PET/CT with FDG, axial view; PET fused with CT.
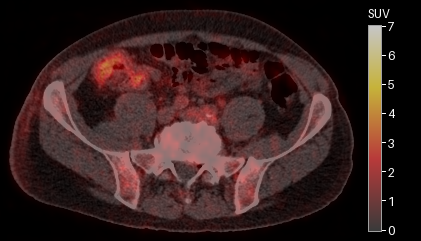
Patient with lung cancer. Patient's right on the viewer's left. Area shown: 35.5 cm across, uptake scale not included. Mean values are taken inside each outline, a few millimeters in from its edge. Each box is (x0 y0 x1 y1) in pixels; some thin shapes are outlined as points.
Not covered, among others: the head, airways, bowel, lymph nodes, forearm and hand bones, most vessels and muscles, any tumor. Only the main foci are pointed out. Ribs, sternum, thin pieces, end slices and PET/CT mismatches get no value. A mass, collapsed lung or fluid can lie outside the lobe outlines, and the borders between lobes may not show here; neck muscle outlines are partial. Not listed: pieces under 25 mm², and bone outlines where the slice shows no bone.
Pelvis.
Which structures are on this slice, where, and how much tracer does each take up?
Left iliac artery at (204 105 219 117). Right iliac artery at (174 95 188 108). The left iliac vein is at (181 108 208 121), SUVmean about 1.6. Right common iliac vein at (157 106 173 122). Left deep back muscles, (192 188 229 218), SUVmean about 0.5. The right deep back muscles are at (143 182 180 216), SUVmean about 0.5. Right gluteus maximus: (84 186 112 202). The left gluteus medius is at (261 126 331 194), SUVmean about 0.4. Right gluteus medius outline 41,115 51,118 75,142 106,163 114,179 112,187 103,187 85,174 67,167 41,147 38,136: SUVmean about 0.4. Left psoas, (221 97 262 139), SUVmean about 0.4. Left iliacus outline 306,105 305,127 291,144 257,156 246,150 249,143 267,135 285,134 297,122: SUVmean about 0.5. Right iliopsoas, (70 94 154 148), SUVmean about 0.5. The left ilium is at outline 314,92 322,92 330,102 330,116 325,124 303,144 270,162 257,189 259,201 242,213 235,213 235,183 241,169 249,157 257,160 273,157 297,141 306,127, SUVmean about 1.1. The right ilium is at outline 53,80 62,80 72,121 84,135 109,151 128,152 129,162 139,177 136,208 129,207 115,196 117,180 109,160 67,130 44,107 44,91, SUVmean about 1.2. Sacrum, (130 143 243 188), SUVmean about 0.9. The vertebra is at (161 122 220 150) and (163 174 168 178) and (204 174 213 182), SUVmean about 0.8.